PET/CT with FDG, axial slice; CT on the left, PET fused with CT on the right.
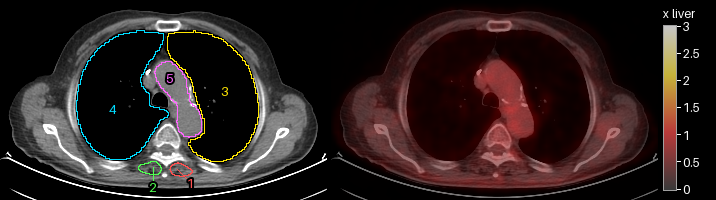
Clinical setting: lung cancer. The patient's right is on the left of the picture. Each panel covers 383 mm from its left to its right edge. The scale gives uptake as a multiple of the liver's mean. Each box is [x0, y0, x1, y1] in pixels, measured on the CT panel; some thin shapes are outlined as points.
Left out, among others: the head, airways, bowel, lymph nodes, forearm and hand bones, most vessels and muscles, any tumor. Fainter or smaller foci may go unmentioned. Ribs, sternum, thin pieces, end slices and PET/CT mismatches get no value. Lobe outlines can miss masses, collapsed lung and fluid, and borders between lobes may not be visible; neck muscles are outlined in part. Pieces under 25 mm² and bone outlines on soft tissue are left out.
Thoracic level.
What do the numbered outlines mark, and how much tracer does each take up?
1: left deep back muscles, mean uptake 0.4 times the liver's
2: right deep back muscles, mean uptake 0.4 times the liver's
3: left upper lobe, mean uptake 0.2 times the liver's
4: right upper lobe, mean uptake 0.2 times the liver's
5: aorta, mean uptake 0.8 times the liver's
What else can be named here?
Left scapula: outline 280,128 286,128 288,130 287,133 278,138 264,156 243,170 249,162 257,159 268,150 275,138 277,130
Right scapula: outline 44,124 52,124 56,128 61,145 72,155 82,160 92,171 89,172 80,161 65,152 59,145 56,136 45,131
Sternum: [155, 20, 180, 31]
Vertebra: [154, 124, 180, 148] and [150, 153, 189, 165]; mean uptake 0.7 times the liver's
Right ribs: [68, 88, 77, 131] and [103, 160, 125, 169]
Left ribs: [253, 82, 264, 141] and [199, 158, 218, 171]